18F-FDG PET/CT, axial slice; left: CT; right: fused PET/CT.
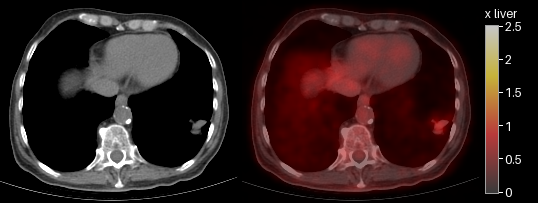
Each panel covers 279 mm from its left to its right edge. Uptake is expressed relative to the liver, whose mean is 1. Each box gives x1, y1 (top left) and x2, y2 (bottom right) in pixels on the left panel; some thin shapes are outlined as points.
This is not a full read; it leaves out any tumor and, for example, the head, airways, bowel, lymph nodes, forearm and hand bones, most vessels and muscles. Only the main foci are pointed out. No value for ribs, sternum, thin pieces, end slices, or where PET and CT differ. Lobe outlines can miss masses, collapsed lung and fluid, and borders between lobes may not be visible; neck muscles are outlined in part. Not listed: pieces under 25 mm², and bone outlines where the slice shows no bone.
Thoracic level.
Anatomy and uptake:
Lower lobe of the left lung: x1=128 y1=69 x2=212 y2=165; about 0.3 x liver
Lower lobe of the right lung: x1=23 y1=60 x2=114 y2=171; about 0.4 x liver
Middle lobe of the right lung: x1=30 y1=20 x2=107 y2=65; about 0.2 x liver
Upper lobe of the left lung: x1=171 y1=31 x2=209 y2=71; about 0.1 x liver
Heart muscle: outline 159,34 168,35 176,42 179,50 178,62 173,73 164,82 143,87 133,72 142,48
Left ventricle: x1=145 y1=39 x2=173 y2=74; about 0.5 x liver
Right ventricle: x1=104 y1=34 x2=154 y2=75; about 0.5 x liver
Aorta: x1=113 y1=105 x2=131 y2=122; about 0.6 x liver
IVC: x1=91 y1=79 x2=118 y2=96; about 0.7 x liver
Left paraspinal muscles: x1=123 y1=166 x2=164 y2=183; about 0.3 x liver
Right paraspinal muscles: x1=79 y1=171 x2=114 y2=184; about 0.3 x liver
Vertebrae (parts of two levels): x1=95 y1=125 x2=138 y2=170 and x1=116 y1=181 x2=121 y2=187; about 0.5 x liver
Right ribs: x1=27 y1=45 x2=35 y2=60 and x1=20 y1=74 x2=24 y2=86 and x1=18 y1=98 x2=22 y2=110 and x1=21 y1=126 x2=26 y2=144 and x1=86 y1=149 x2=101 y2=169 and x1=38 y1=162 x2=58 y2=176
Left ribs: x1=207 y1=52 x2=215 y2=67 and x1=213 y1=79 x2=217 y2=90 and x1=213 y1=99 x2=216 y2=109 and x1=207 y1=124 x2=213 y2=140 and x1=134 y1=148 x2=141 y2=159 and x1=177 y1=160 x2=193 y2=170